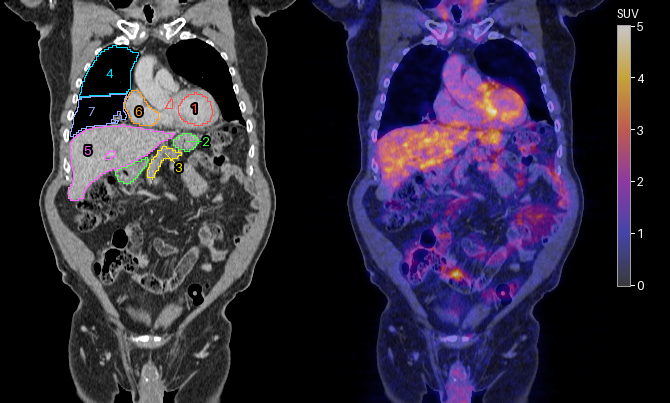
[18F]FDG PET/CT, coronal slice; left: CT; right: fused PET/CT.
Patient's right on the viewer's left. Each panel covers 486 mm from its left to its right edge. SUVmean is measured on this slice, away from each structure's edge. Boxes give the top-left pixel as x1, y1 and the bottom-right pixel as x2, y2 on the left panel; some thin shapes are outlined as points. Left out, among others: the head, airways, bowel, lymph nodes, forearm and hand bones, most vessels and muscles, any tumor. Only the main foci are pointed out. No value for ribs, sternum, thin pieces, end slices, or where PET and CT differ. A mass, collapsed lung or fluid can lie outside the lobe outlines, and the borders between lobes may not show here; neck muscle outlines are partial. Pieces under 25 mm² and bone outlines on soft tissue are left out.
The plane lies in the middle of the trunk.
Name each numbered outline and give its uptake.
1: left ventricle, SUVmean 2.8, similar to the liver
2: stomach, SUVmean 2.2; within 1 cm of its outline or inside it: peak SUV 4.5 in this picture
3: pancreas, SUVmean 1.6, below the liver
4: right upper lobe, SUVmean 0.4, well below the liver
5: liver, SUVmean 2.8
6: right atrium, SUVmean 1.7, below the liver
7: right middle lobe, SUVmean 0.5, well below the liver
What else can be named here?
Left upper lobe: x1=167 y1=39 x2=243 y2=123; SUVmean 0.4, well below the liver
Myocardium: outline 189,86 203,88 214,97 219,109 218,119 214,125 203,130 190,130 189,128 179,128 173,125 167,117 164,109 173,108 173,92; SUVmean 2.5, similar to the liver
Right ventricle: x1=157 y1=111 x2=172 y2=126
Aorta: x1=134 y1=56 x2=165 y2=108; SUVmean 1.9, below the liver
Portal and splenic vein: x1=107 y1=152 x2=114 y2=155
Main pulmonary artery: x1=154 y1=69 x2=177 y2=91; SUVmean 1.7, below the liver
Left pubic bone near the pubic tubercle: x1=154 y1=337 x2=158 y2=340
Right pubic bone near the pubic tubercle: x1=135 y1=336 x2=146 y2=340
Left clavicle: x1=164 y1=17 x2=184 y2=38; SUVmean 1.1
Right clavicle: x1=117 y1=21 x2=138 y2=38; SUVmean 1.2
Sternum: x1=139 y1=32 x2=143 y2=36
Right ribs: x1=114 y1=37 x2=126 y2=44 and x1=95 y1=49 x2=100 y2=53 and x1=84 y1=64 x2=89 y2=70 and x1=76 y1=79 x2=81 y2=87 and x1=72 y1=94 x2=77 y2=102 and x1=68 y1=111 x2=72 y2=119 and x1=63 y1=129 x2=69 y2=141 and x1=63 y1=159 x2=69 y2=171
Left ribs: x1=180 y1=32 x2=194 y2=38 and x1=206 y1=41 x2=212 y2=46 and x1=220 y1=52 x2=226 y2=59 and x1=229 y1=67 x2=234 y2=74 and x1=233 y1=84 x2=236 y2=93 and x1=239 y1=101 x2=244 y2=111 and x1=246 y1=120 x2=251 y2=132 and x1=249 y1=146 x2=252 y2=156 and x1=250 y1=167 x2=252 y2=173
There is also increased uptake at x1=146 y1=272 x2=149 y2=275 (peak SUV 4.7 in this picture), outside the named organs.